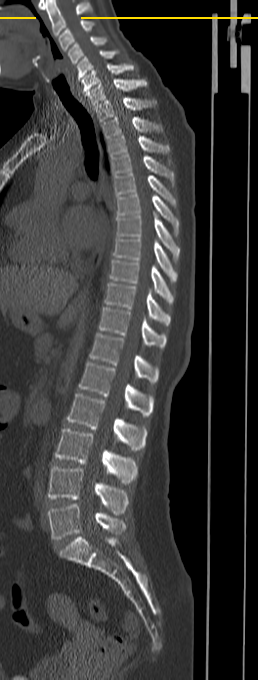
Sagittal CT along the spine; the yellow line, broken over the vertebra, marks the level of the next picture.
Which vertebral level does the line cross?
The line crosses the C2 vertebral body.
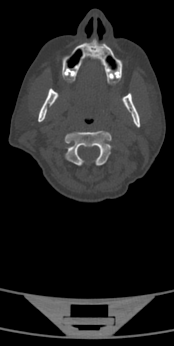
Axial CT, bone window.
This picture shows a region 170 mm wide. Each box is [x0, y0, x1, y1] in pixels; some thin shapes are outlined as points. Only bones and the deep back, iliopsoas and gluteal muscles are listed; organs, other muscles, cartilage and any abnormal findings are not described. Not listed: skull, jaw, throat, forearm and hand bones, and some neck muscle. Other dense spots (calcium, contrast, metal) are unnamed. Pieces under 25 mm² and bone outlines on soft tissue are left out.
On this slice:
C2 vertebra: [65, 131, 110, 164]